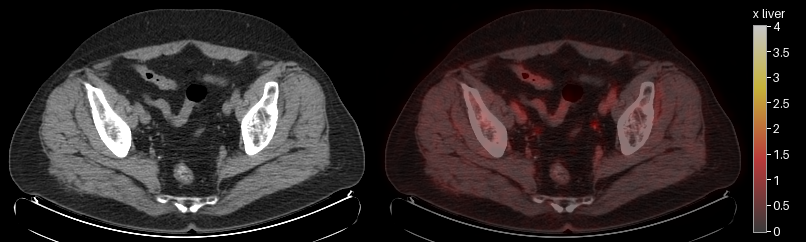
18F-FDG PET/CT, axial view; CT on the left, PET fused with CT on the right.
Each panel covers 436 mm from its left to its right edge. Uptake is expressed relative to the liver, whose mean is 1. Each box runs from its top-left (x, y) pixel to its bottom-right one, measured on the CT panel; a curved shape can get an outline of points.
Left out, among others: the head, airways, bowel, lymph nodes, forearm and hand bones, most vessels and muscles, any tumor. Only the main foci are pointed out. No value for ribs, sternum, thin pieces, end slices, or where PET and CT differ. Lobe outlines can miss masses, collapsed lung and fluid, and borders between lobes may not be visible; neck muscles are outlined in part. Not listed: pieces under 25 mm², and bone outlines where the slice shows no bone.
The slice passes through the pelvis.
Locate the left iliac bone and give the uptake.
At (241, 82) to (278, 154); about 0.4 x liver.
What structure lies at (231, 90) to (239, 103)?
Left external iliac artery.
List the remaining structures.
Left external iliac vein: (222, 101) to (232, 114)
Left iliopsoas muscle: outline (271, 68) (278, 75) (264, 85) (255, 104) (243, 116) (237, 116) (236, 103) (257, 77); about 0.3 x liver
Right gluteus medius: (43, 88) to (85, 154); about 0.4 x liver
Right iliac bone: (85, 83) to (130, 156); about 0.5 x liver
Left gluteus minimus: (270, 80) to (298, 148); about 0.4 x liver
Left gluteus maximus: outline (321, 142) (326, 147) (327, 159) (318, 171) (268, 192) (236, 210) (224, 212) (218, 208) (228, 192) (261, 168); about 0.3 x liver
Right gluteus maximus: outline (53, 151) (122, 176) (143, 190) (158, 205) (158, 209) (155, 212) (146, 212) (116, 198) (81, 190) (63, 182) (53, 173) (49, 164) (49, 154); about 0.3 x liver
Right external iliac vein: (140, 111) to (149, 123)
Right external iliac artery: (135, 103) to (143, 113)
Sacrum: (157, 197) to (216, 211)
Right iliopsoas muscle: outline (95, 77) (114, 89) (132, 106) (135, 119) (131, 125) (127, 125) (117, 115) (103, 94) (92, 84); about 0.4 x liver
Left gluteus medius: (270, 79) to (322, 157); about 0.3 x liver
Right gluteus minimus: outline (73, 84) (80, 88) (89, 118) (107, 152) (93, 146) (81, 129) (71, 95); about 0.4 x liver